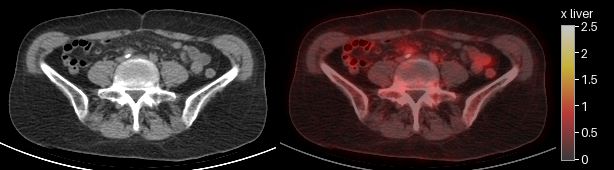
PET/CT with FDG, transverse slice; left: CT; right: fused PET/CT.
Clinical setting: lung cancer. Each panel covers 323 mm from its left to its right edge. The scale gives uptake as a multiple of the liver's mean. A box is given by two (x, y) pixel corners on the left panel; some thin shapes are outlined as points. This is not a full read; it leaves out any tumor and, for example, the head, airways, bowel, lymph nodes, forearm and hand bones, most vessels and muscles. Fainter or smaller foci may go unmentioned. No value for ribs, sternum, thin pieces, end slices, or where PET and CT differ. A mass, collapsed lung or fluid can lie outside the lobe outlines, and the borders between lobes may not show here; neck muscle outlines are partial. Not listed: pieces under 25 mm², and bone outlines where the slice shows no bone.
Level of the iliac crests.
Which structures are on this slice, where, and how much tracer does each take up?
| Structure | Location | Uptake |
|---|---|---|
| left common iliac artery | (149, 54)-(156, 61) | - |
| right common iliac artery | (124, 49)-(132, 57) | - |
| left iliac vein | (139, 52)-(148, 59) | - |
| right iliac vein | (117, 57)-(123, 62) | - |
| left deep back muscles | (141, 112)-(181, 139) | mean uptake 0.2 times the liver's |
| right deep back muscles | (88, 106)-(132, 137) | mean uptake 0.3 times the liver's |
| left psoas | (161, 62)-(186, 84) | mean uptake 0.3 times the liver's |
| right psoas | (88, 60)-(113, 84) | mean uptake 0.3 times the liver's |
| left ilium | outline (235, 66) (238, 69) (235, 76) (203, 100) (188, 126) (183, 119) (188, 98) | mean uptake 0.5 times the liver's |
| right ilium | outline (41, 62) (86, 97) (87, 111) (81, 120) (70, 97) (43, 71) | mean uptake 0.4 times the liver's |
| vertebra | outline (116, 77) (136, 77) (154, 82) (161, 90) (173, 93) (174, 98) (156, 104) (142, 100) (137, 112) (138, 127) (135, 130) (133, 110) (127, 101) (113, 101) (98, 95) (100, 90) (109, 88) | mean uptake 0.6 times the liver's |